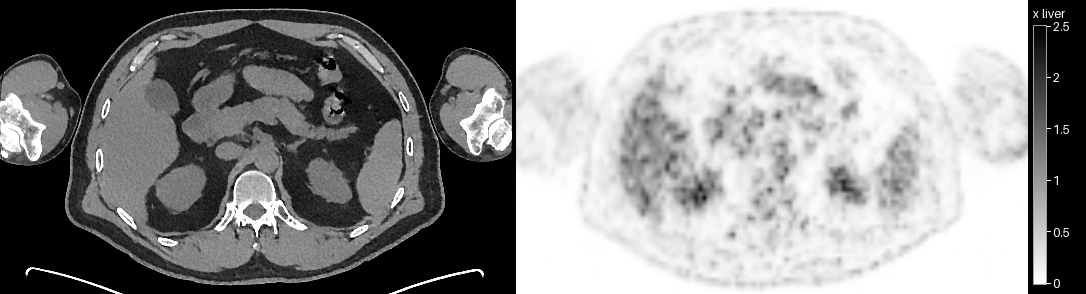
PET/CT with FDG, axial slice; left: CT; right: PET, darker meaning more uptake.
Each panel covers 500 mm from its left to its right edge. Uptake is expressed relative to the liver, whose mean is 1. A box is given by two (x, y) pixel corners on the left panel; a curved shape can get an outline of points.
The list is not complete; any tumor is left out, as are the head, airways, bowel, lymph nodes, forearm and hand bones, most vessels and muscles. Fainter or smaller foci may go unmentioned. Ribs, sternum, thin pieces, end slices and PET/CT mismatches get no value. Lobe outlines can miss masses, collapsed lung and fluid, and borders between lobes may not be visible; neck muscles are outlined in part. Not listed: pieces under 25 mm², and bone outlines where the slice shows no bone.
The slice passes through the abdomen.
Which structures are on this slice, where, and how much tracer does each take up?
| Structure | Location | Uptake |
|---|---|---|
| left adrenal gland | (287, 138)-(304, 151) | - |
| gallbladder | (144, 80)-(177, 113) | mean uptake 0.4 times the liver's |
| left kidney | (307, 158)-(352, 203) | mean uptake 1.2 times the liver's |
| right kidney | (155, 164)-(205, 211) | mean uptake 1.2 times the liver's |
| liver | (104, 62)-(177, 222) | here 1.0 times the whole liver's mean |
| pancreas | (213, 97)-(355, 139) | mean uptake 0.6 times the liver's |
| spleen | (358, 120)-(403, 213) | mean uptake 0.8 times the liver's |
| stomach | (195, 75)-(232, 107) | mean uptake 0.6 times the liver's |
| aorta | (253, 148)-(278, 171) | mean uptake 0.9 times the liver's |
| inferior vena cava | (215, 141)-(241, 159) | mean uptake 0.8 times the liver's |
| portal and splenic vein | (242, 114)-(275, 124) | - |
| left deep back muscles | (261, 227)-(344, 265) | mean uptake 0.2 times the liver's |
| right deep back muscles | (174, 230)-(251, 266) | mean uptake 0.2 times the liver's |
| left humerus | (461, 89)-(504, 153) | mean uptake 0.1 times the liver's |
| right humerus | (0, 94)-(45, 159) | mean uptake 0.1 times the liver's |
| vertebra | (232, 171)-(275, 237) | mean uptake 0.6 times the liver's |
| right ribs | (101, 99)-(110, 118) and (97, 150)-(102, 172) and (215, 206)-(234, 230) and (118, 209)-(136, 229) and (158, 238)-(177, 246) | - |
| left ribs | (400, 92)-(408, 111) and (406, 138)-(413, 155) and (391, 189)-(402, 208) and outline (280, 202) (294, 219) (306, 226) (305, 229) (295, 228) (276, 215) (275, 211) and (349, 226)-(367, 237) | - |